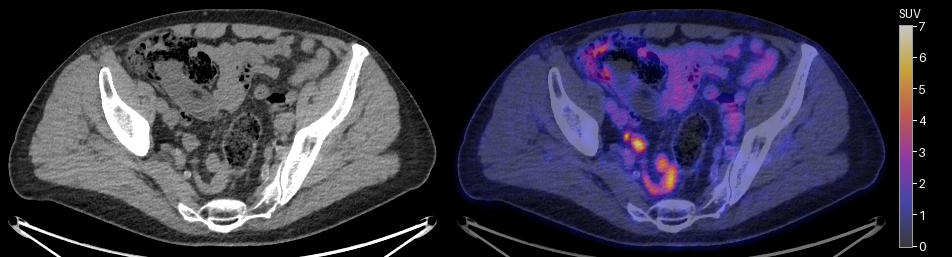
18F-FDG PET/CT, axial slice; CT on the left, PET fused with CT on the right.
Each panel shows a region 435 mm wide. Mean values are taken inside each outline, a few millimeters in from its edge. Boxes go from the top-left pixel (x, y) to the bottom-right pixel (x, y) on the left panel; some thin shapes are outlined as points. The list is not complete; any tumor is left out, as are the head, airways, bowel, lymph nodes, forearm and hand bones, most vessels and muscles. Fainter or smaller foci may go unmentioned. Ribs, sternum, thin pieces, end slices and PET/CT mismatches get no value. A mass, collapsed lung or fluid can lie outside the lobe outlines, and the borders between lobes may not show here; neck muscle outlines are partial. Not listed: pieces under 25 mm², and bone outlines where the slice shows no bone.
The slice passes through the pelvis.
Left external iliac artery: (285, 108) to (292, 114). The right external iliac artery is at (157, 99) to (167, 111). Left external iliac vein, (275, 114) to (292, 131), SUVmean 2.5. Right external iliac vein at (163, 110) to (177, 125). The left gluteus maximus is at outline (382, 157) (396, 160) (394, 171) (385, 178) (296, 219) (284, 223) (275, 221) (277, 213) (317, 186) (356, 164), SUVmean 0.7. The right gluteus maximus is at outline (41, 137) (67, 151) (88, 155) (132, 173) (171, 204) (181, 220) (180, 225) (167, 225) (137, 206) (105, 192) (44, 177) (39, 173) (33, 156) (34, 144), SUVmean 0.6. Left gluteus medius outline (377, 74) (384, 79) (393, 99) (395, 129) (392, 136) (377, 150) (319, 175) (322, 163) (337, 142) (365, 113): SUVmean 0.7. Right gluteus medius, (40, 69) to (94, 152), SUVmean 0.7. Left gluteus minimus, outline (365, 61) (376, 73) (368, 101) (360, 116) (339, 136) (330, 139) (331, 132) (352, 106) (358, 75), SUVmean 0.9. Right gluteus minimus, outline (87, 65) (95, 72) (100, 113) (119, 145) (100, 135) (83, 110) (80, 83), SUVmean 0.7. Left iliopsoas (295, 58) to (351, 125): SUVmean 0.6. Right iliopsoas, (103, 57) to (154, 117), SUVmean 0.6. Left ilium, outline (356, 44) (364, 47) (367, 55) (359, 68) (350, 108) (322, 140) (297, 190) (281, 203) (281, 174) (295, 137) (338, 99) (352, 66) (352, 47), SUVmean 0.9. The right ilium is at (99, 67) to (148, 155), SUVmean 0.9. The sacrum is at outline (278, 173) (279, 203) (267, 217) (251, 217) (229, 231) (219, 231) (200, 220) (188, 220) (179, 211) (180, 204) (198, 211) (216, 200) (236, 200) (251, 209) (262, 199) (265, 189), SUVmean 0.9.
Further areas of uptake in the abdomen or pelvis: (216, 168) to (225, 188), (183, 139) to (194, 150), (210, 160) to (216, 167) and (175, 134) to (180, 139); brightest of these: peak SUV 6.6 in this picture.